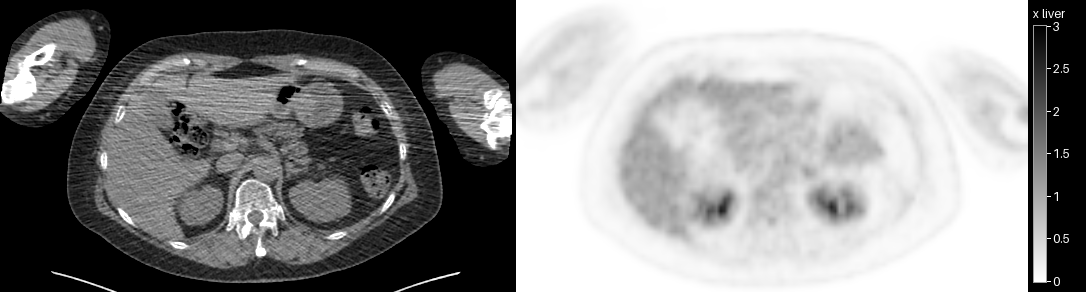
FDG PET/CT, axial view; CT on the left, PET in inverted gray scale on the right.
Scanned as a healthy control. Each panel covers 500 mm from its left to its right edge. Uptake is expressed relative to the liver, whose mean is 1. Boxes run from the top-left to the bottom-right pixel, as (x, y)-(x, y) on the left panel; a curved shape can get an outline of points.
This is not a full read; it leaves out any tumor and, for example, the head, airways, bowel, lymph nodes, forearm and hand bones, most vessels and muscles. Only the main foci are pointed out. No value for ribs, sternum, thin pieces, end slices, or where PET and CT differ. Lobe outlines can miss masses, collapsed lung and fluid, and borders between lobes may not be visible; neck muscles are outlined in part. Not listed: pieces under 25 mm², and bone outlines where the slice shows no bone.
Abdominal level.
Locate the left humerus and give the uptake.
At (481, 98)-(511, 147); mean uptake 0.2 times the liver's.
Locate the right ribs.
At (115, 106)-(123, 120) and (101, 152)-(105, 168) and (118, 209)-(134, 225) and (227, 214)-(235, 229) and (171, 241)-(187, 248).
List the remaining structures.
Left adrenal gland: (285, 162)-(303, 179)
Liver: (107, 74)-(298, 241); here 0.9 times the whole liver's mean
Right humerus: (15, 89)-(32, 101)
Portal and splenic vein: (218, 139)-(235, 150) and (282, 146)-(287, 153)
Left ribs: (381, 103)-(391, 114) and (400, 143)-(405, 157) and (381, 194)-(394, 211) and (277, 207)-(283, 218) and (328, 232)-(345, 239)
Stomach: (279, 80)-(343, 129); mean uptake 0.3 times the liver's
Right deep back muscles: (194, 235)-(253, 263); mean uptake 0.3 times the liver's
Left deep back muscles: (266, 231)-(325, 260); mean uptake 0.3 times the liver's
Left kidney: (290, 183)-(349, 221); mean uptake 1.5 times the liver's
Right kidney: (183, 188)-(221, 224); mean uptake 1.7 times the liver's
Aorta: (253, 157)-(280, 181); mean uptake 0.8 times the liver's
Pancreas: (265, 123)-(311, 165) and (316, 163)-(324, 168); mean uptake 0.6 times the liver's
Vertebrae (parts of two levels): (234, 180)-(277, 237) and (257, 240)-(265, 256); mean uptake 0.7 times the liver's
Inferior vena cava: (216, 151)-(241, 173); mean uptake 0.8 times the liver's
Gallbladder: (156, 110)-(174, 132)
On PET there is increased uptake at (312, 202)-(320, 213), in or next to the left kidney (peak uptake 2.5 times the liver's mean). On PET there is increased uptake at (202, 199)-(210, 214), in or next to the right kidney (peak uptake 2.6 times the liver's mean).